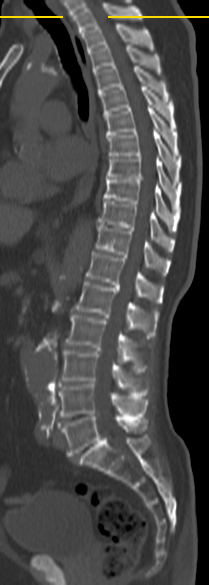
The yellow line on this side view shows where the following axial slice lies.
The line runs through the body of T1.
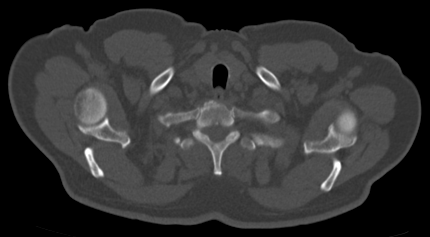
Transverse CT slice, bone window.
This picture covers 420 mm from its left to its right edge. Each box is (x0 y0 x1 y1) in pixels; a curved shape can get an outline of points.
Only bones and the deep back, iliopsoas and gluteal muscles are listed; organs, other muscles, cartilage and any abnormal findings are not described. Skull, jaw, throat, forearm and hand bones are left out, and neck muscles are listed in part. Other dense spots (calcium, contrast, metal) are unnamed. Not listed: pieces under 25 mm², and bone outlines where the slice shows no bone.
Part of C7: (203 100 214 107). T1 at outline 214,105 224,105 233,116 233,124 205,125 199,131 212,142 221,142 228,134 239,134 222,151 219,175 214,173 214,159 208,146 192,135 202,108. Part of T2 at (242 139 254 148) and (180 139 191 147) and (229 131 239 135). The left rib 1 is at (252 111 279 122). Left rib 2: (252 133 282 147). Right rib 1: (158 111 194 125). The right rib 2 is at (174 137 181 143). Left clavicle at (256 66 280 91). Right clavicle at (149 67 174 96). Left humerus: (330 108 357 133). Right humerus at (74 87 107 126). The left scapula is at outline 331,125 344,134 356,133 356,139 352,145 336,153 341,170 331,188 323,190 321,184 332,169 332,160 325,154 305,152 303,143 308,139 323,138. Right scapula at (78 117 130 147) and (84 146 103 177). Left paraspinal muscles: (223 145 250 175). Right paraspinal muscles: (183 145 210 171).